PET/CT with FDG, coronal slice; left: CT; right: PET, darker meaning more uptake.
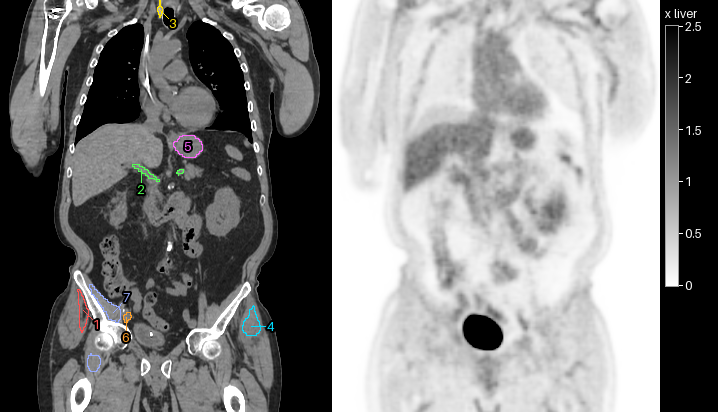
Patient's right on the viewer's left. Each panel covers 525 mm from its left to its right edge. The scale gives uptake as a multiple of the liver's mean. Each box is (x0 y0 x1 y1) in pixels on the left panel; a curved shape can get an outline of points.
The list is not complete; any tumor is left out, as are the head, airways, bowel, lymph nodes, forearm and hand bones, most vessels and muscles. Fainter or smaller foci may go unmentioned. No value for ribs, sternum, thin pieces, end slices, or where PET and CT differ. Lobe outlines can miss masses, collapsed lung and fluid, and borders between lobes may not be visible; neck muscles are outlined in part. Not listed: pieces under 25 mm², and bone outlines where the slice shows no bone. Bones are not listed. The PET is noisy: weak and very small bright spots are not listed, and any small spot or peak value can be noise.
The plane lies in the middle of the trunk.
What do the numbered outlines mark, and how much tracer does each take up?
1: right gluteus minimus, mean uptake 0.4 times the liver's
2: portal and splenic vein
3: right thyroid lobe
4: left gluteus medius, mean uptake 0.5 times the liver's
5: stomach, mean uptake 0.9 times the liver's
6: right iliac vein
7: right iliopsoas, mean uptake 0.5 times the liver's
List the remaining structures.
Urinary bladder: (133 323 164 346); peak over 2.5 x liver, where the scale ends
Left kidney: (205 188 239 235); mean uptake 1.0 times the liver's
Right kidney: (109 192 125 225)
Liver: (72 123 162 206); here 1.0 times the whole liver's mean
Left lower lobe: (211 108 251 140); mean uptake 0.1 times the liver's
Right lower lobe: (76 111 138 141); mean uptake 0.5 times the liver's
Right middle lobe: (82 82 139 116); mean uptake 0.2 times the liver's
Left upper lobe: (186 22 246 110); mean uptake 0.2 times the liver's
Right upper lobe: (91 25 143 84); mean uptake 0.3 times the liver's
Pancreas: (183 164 201 179) and (148 179 158 198); mean uptake 0.7 times the liver's
Spleen: (225 145 242 159); mean uptake 0.7 times the liver's
Left thyroid lobe: (177 4 180 11)
Myocardium: outline 190,85 207,88 215,100 216,107 212,119 203,127 184,127 175,118 176,114 185,122 198,122 208,113 208,98 198,90 184,90; mean uptake 0.7 times the liver's
Left atrium: (171 94 180 113)
Right atrium: (140 89 166 118); mean uptake 1.0 times the liver's
Left ventricle: (176 91 208 121); mean uptake 1.0 times the liver's
Aorta: (150 41 179 99) and (167 236 170 245); mean uptake 1.1 times the liver's
Left iliac artery: (184 309 189 319)
Right common iliac artery: (164 249 169 259)
Right iliac artery: (122 308 128 313)
Left external iliac vein: (186 318 195 327)
Inferior vena cava: (143 117 162 134); mean uptake 1.2 times the liver's
Pulmonary artery: (162 60 185 80); mean uptake 1.0 times the liver's
Right gluteus medius: (61 295 76 330)
Left gluteus minimus: (230 302 248 341); mean uptake 0.4 times the liver's
Left iliopsoas: (198 286 239 326) and (218 350 232 383); mean uptake 0.5 times the liver's
Increased uptake in or close to the urinary bladder lies at (132 315 170 349); peak over 2.5 x liver, where the scale ends. The bladder's uptake reaches beyond its CT outline.